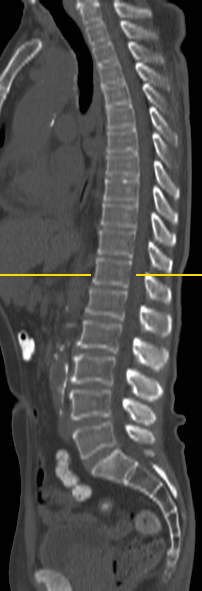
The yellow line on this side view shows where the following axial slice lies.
The slice is at T12.
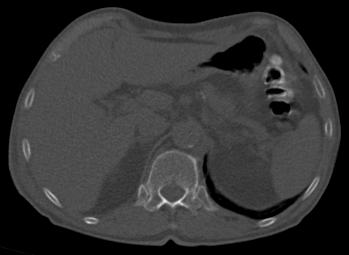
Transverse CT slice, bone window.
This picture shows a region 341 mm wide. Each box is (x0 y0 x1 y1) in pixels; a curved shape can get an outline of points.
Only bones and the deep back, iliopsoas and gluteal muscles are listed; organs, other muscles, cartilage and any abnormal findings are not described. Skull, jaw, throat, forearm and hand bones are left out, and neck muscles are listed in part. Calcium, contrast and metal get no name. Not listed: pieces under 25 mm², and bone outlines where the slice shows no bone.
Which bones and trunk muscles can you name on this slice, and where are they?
T12 vertebra at (144 150 200 214). Left 8th rib: (313 76 324 97). Left 9th rib: (325 118 331 135). Left 10th rib: (304 176 318 197). The left 11th rib is at (258 216 275 226). The left 12th rib is at (197 187 217 210). The right 7th rib is at (51 53 58 58). Right 8th rib: (25 89 34 106). The right 9th rib is at (22 138 29 158). Right 10th rib: (44 187 60 206). The right 11th rib is at (84 216 98 223). The right 12th rib is at (136 185 147 204). The left deep back muscles are at (178 212 246 235). Right deep back muscles at (105 210 167 231).